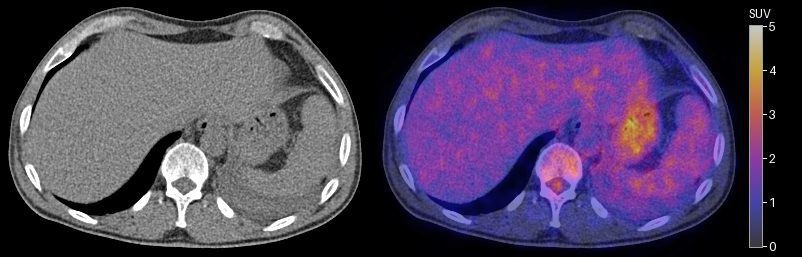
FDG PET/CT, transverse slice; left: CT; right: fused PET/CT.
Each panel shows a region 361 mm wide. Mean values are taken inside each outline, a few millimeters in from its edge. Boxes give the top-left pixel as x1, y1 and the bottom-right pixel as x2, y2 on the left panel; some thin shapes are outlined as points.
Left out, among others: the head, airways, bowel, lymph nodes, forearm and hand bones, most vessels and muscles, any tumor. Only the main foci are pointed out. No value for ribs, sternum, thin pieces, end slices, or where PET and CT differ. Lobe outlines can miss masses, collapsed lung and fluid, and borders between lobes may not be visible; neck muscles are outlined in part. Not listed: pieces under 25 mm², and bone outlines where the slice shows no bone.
Level of the lung bases and upper abdomen.
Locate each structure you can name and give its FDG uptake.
[{"structure": "liver", "location": "x1=29 y1=33 x2=268 y2=202", "uptake": "SUVmean 1.8"}, {"structure": "right lower lobe", "location": "outline 173,133 179,133 178,138 164,149 152,182 132,204 115,212 86,213 65,202 91,205 116,193 133,178 151,149 163,137 and x1=42 y1=48 x2=79 y2=87", "uptake": "SUVmean 0.5"}, {"structure": "spleen", "location": "x1=245 y1=96 x2=336 y2=195", "uptake": "SUVmean 2.0"}, {"structure": "stomach", "location": "x1=236 y1=105 x2=287 y2=164", "uptake": "SUVmean 3.1"}, {"structure": "aorta", "location": "x1=200 y1=129 x2=225 y2=156", "uptake": "SUVmean 1.4"}, {"structure": "inferior vena cava", "location": "x1=162 y1=117 x2=184 y2=132", "uptake": "SUVmean 1.8"}, {"structure": "left deep back muscles", "location": "x1=188 y1=203 x2=239 y2=238", "uptake": "SUVmean 0.7"}, {"structure": "right deep back muscles", "location": "x1=122 y1=202 x2=175 y2=232", "uptake": "SUVmean 0.7"}, {"structure": "vertebra", "location": "x1=162 y1=143 x2=207 y2=225", "uptake": "SUVmean 2.4"}, {"structure": "right ribs", "location": "x1=45 y1=48 x2=71 y2=70 and x1=20 y1=106 x2=30 y2=133 and x1=26 y1=165 x2=41 y2=190 and x1=133 y1=193 x2=150 y2=209 and x1=69 y1=211 x2=96 y2=222"}, {"structure": "left ribs", "location": "x1=320 y1=71 x2=342 y2=104 and x1=340 y1=136 x2=349 y2=165 and x1=320 y1=180 x2=336 y2=202 and x1=217 y1=198 x2=232 y2=216 and x1=263 y1=217 x2=293 y2=230"}]